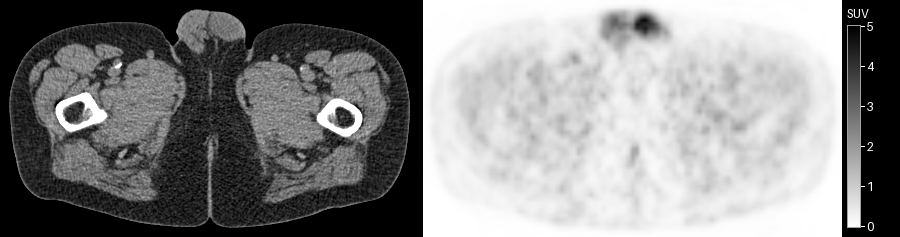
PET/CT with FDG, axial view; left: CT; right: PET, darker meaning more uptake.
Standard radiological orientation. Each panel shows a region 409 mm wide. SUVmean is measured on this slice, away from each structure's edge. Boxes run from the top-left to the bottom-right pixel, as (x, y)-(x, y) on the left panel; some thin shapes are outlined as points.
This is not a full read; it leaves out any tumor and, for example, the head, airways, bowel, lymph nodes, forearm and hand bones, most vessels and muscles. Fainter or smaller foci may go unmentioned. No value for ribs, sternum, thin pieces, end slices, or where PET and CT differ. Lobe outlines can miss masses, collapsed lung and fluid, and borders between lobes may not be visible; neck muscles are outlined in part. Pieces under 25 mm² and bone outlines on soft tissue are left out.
Upper thighs.
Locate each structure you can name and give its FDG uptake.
Left gluteus maximus, (272, 148)-(360, 198), SUVmean 0.7. Right gluteus maximus (55, 143)-(149, 198): SUVmean 0.6. Left femur (316, 98)-(361, 136): SUVmean 0.7. The right femur is at (56, 92)-(107, 131), SUVmean 0.8.
A focus of increased uptake lies in the region below the hip bones, left of the midline, at (213, 18)-(226, 30); peak SUV 4.8 in this picture.